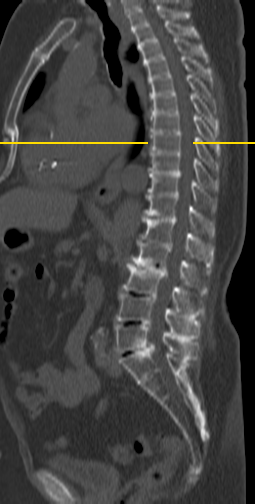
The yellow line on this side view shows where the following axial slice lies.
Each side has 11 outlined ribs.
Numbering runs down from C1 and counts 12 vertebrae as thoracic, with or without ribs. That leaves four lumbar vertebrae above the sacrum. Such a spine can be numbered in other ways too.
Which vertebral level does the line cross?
Level: T8.
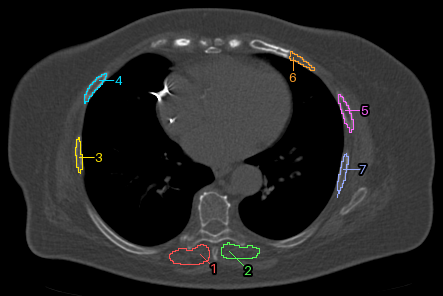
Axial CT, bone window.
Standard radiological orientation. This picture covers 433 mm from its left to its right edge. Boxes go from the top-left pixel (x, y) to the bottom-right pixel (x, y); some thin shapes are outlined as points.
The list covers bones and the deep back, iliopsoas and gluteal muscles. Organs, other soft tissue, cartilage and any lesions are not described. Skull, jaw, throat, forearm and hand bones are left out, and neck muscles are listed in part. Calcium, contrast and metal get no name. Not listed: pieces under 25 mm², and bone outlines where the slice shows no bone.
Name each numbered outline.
1: right paraspinal muscles
2: left paraspinal muscles
3: right rib 7
4: right rib 6
5: left rib 6
6: left rib 5
7: left rib 7
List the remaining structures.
Part of T7: (211, 245) to (217, 257)
T8: (185, 192) to (244, 248)
Left rib 8: (269, 228) to (314, 247)
Right rib 8: outline (89, 208) (118, 238) (136, 247) (157, 252) (130, 252) (113, 243) (96, 226) (90, 217) and (181, 235) to (189, 242)
Sternum: (205, 41) to (220, 52)
Left scapula: (341, 187) to (366, 214)